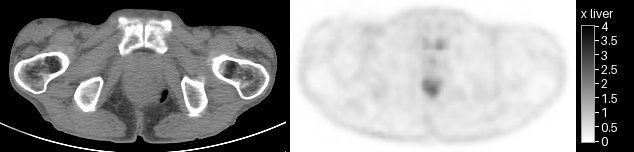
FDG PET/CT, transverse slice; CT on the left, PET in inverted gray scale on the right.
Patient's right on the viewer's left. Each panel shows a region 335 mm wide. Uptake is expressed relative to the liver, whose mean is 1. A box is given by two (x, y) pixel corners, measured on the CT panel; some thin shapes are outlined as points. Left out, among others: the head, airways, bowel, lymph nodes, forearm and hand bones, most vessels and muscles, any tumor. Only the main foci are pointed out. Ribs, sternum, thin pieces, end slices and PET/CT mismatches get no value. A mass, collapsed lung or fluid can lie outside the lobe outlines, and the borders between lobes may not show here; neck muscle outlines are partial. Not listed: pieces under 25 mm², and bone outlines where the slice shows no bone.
Pelvic level.
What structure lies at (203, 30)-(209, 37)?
Left femoral artery.
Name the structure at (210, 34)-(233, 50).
Left iliopsoas, mean uptake 0.3 times the liver's.
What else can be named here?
Left femur: (210, 54)-(268, 98); mean uptake 0.2 times the liver's
Left gluteus maximus: (157, 101)-(244, 138); mean uptake 0.3 times the liver's
Right gluteus maximus: (40, 96)-(123, 138); mean uptake 0.4 times the liver's
Right ischium: (74, 77)-(102, 111); mean uptake 0.6 times the liver's
Left femoral vein: (194, 29)-(201, 35)
Right pubic bone: (118, 17)-(142, 54); mean uptake 0.8 times the liver's
Left ischium: (182, 76)-(207, 116); mean uptake 0.5 times the liver's
Right iliopsoas: (51, 28)-(74, 45); mean uptake 0.4 times the liver's
Left pubic bone: (144, 20)-(170, 53); mean uptake 0.9 times the liver's
Right femur: (14, 50)-(70, 93); mean uptake 0.3 times the liver's
Further areas of uptake in the abdomen or pelvis: (137, 86)-(145, 93); peak uptake 2.3 times the liver's mean.